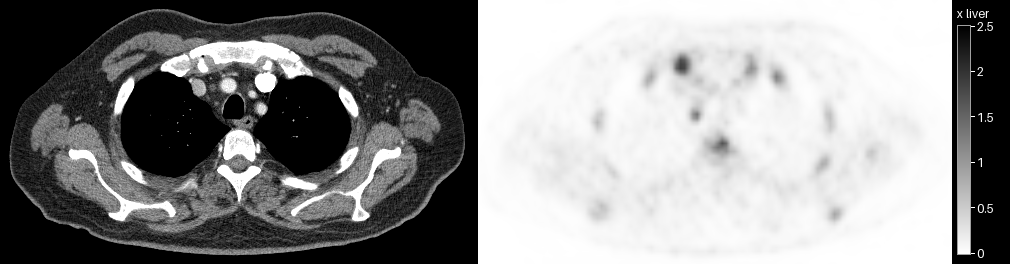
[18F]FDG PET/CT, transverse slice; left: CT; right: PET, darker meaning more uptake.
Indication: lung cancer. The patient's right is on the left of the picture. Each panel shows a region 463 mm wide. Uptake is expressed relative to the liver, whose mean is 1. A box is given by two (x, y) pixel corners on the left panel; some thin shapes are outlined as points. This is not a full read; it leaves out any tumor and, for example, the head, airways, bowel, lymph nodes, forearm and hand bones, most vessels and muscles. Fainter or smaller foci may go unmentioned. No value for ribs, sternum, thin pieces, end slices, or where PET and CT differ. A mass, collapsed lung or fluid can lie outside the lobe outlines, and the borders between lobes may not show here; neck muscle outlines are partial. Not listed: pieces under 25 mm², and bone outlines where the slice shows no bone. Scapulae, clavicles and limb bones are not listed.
Thoracic level.
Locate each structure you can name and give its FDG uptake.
The left upper lobe is at (255, 76)-(350, 174), mean uptake 0.1 times the liver's. Right upper lobe, (121, 73)-(228, 175), mean uptake 0.1 times the liver's. The left deep back muscles are at (246, 176)-(279, 206), mean uptake 0.2 times the liver's. Right deep back muscles, (198, 178)-(233, 206), mean uptake 0.1 times the liver's. The sternum is at (198, 41)-(269, 63). The vertebra is at (223, 131)-(254, 160) and outline (220, 167) (238, 175) (251, 167) (259, 168) (259, 172) (245, 182) (238, 198) (234, 185) (218, 172), mean uptake 0.9 times the liver's. Right ribs: (161, 55)-(187, 75) and (115, 79)-(133, 112) and (123, 162)-(145, 183). The left ribs are at (280, 47)-(311, 77) and (340, 88)-(357, 115) and (337, 148)-(356, 172) and (285, 179)-(314, 189).
A focus of increased uptake lies in the chest, right of the midline, next to the sternum, at (198, 58)-(209, 72); peak uptake 1.9 times the liver's mean.